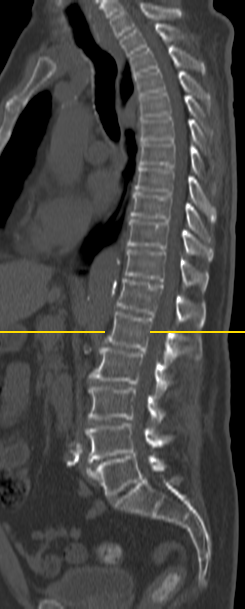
Sagittal CT along the spine; the yellow line, broken over the vertebra, marks the level of the next picture.
The line runs through the body of L1.
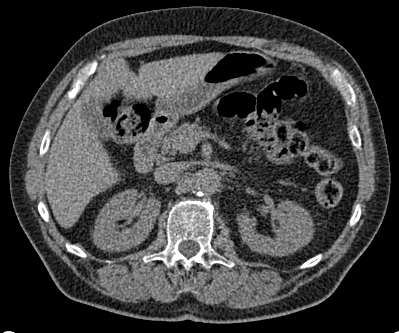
Transverse CT slice, soft-tissue window.
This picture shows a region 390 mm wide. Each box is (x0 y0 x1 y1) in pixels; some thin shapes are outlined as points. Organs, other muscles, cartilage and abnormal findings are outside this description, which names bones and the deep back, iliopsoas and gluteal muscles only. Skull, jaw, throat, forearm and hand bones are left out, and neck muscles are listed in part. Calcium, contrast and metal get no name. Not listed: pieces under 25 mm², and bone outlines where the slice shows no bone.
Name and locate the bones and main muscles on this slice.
Anatomy:
L1 vertebra: (143 200 233 268)
Left 9th rib: (349 126 359 145)
Left 10th rib: (351 204 359 223)
Left 11th rib: (302 254 321 266)
Right 9th rib: (40 132 50 153)
Right 10th rib: (38 201 47 220)
Right 11th rib: (66 244 85 256)
Left deep back muscles: (194 267 273 305)
Right deep back muscles: (103 264 182 299)
Left psoas: (219 224 230 248)
Right psoas: (155 232 162 245)